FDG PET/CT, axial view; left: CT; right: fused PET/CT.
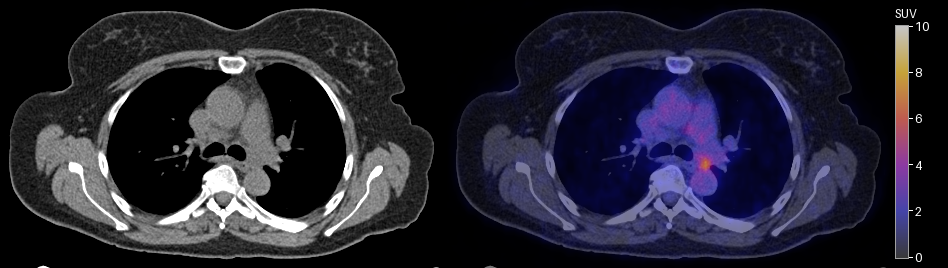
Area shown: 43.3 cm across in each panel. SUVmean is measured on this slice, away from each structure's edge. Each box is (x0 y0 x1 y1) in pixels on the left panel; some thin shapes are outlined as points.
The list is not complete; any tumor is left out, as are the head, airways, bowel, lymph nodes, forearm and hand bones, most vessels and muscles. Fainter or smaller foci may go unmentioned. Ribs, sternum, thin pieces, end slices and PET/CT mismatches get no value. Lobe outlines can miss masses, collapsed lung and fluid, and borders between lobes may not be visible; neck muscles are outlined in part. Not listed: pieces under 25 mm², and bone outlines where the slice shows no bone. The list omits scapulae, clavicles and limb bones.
The slice passes through the chest.
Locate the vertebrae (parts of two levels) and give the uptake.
At (207 166 239 194) and (207 199 217 208) and (226 199 254 217) and (209 206 234 220) and (194 210 202 215); SUVmean 1.6.
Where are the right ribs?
At (109 93 128 123) and (100 153 106 178) and outline 204,185 209,191 208,197 186,219 170,223 163,222 164,219 191,204 201,194 and (113 195 132 215).
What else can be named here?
Aorta: (207 87 243 126) and (244 169 269 195); SUVmean 2.6
Right deep back muscles: (187 212 217 232); SUVmean 0.9
Left upper lobe: (257 64 345 201); SUVmean 0.7
Right upper lobe: (107 69 226 203); SUVmean 0.8
Sternum: (219 56 244 72)
Left lower lobe: (257 181 323 217); SUVmean 1.0
Right lower lobe: outline 198,186 197,191 180,208 165,214 146,211 135,205 135,202 141,201 180,202 188,198
Left deep back muscles: (227 213 259 232); SUVmean 0.9
Left ribs: (320 81 345 120) and (343 156 351 180) and outline 242,188 252,201 271,215 305,226 297,231 289,231 263,222 239,199 238,193 and (324 192 342 215)
Pulmonary artery: (243 102 277 165); SUVmean 2.7
There is a focus of increased uptake in the chest, left of the midline, next to the pulmonary artery and the aorta (peak SUV 6.9 in this picture), at (252 157 263 170).